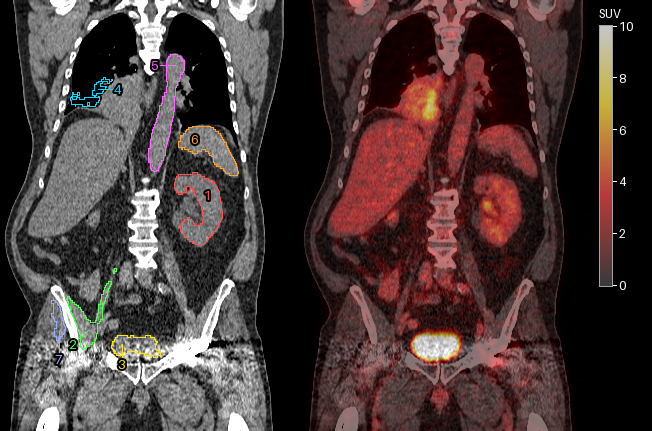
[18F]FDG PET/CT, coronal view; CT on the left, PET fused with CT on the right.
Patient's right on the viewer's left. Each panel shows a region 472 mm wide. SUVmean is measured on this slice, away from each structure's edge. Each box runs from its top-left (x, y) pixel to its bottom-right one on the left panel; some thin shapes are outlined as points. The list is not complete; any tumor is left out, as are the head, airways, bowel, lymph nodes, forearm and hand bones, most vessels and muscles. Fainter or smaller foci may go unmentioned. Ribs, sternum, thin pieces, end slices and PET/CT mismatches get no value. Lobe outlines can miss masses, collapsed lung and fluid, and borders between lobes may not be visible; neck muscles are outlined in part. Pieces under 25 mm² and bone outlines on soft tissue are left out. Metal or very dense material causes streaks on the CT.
The plane lies in the back part of the trunk.
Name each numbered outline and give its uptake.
1: left kidney, SUVmean about 3.3, above the liver
2: right iliopsoas, SUVmean about 0.7
3: urinary bladder, peak over SUV 10, where the scale ends
4: right lower lobe
5: aorta, SUVmean about 2.4, similar to the liver
6: spleen
7: right gluteus minimus, SUVmean about 0.8
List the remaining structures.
Right adrenal gland: (120, 165) to (125, 171)
Liver: (28, 118) to (126, 237)
Left lower lobe: (178, 81) to (235, 140)
Right middle lobe: (65, 105) to (70, 113)
Left upper lobe: (166, 13) to (226, 95); SUVmean about 0.5, well below the liver
Right upper lobe: (71, 13) to (135, 98); SUVmean about 0.6, well below the liver
Left iliac artery: (157, 281) to (169, 293); SUVmean about 2.8, similar to the liver
Left external iliac artery: (178, 322) to (183, 331)
Right iliac artery: (126, 279) to (130, 289) and (103, 311) to (110, 318)
Left iliac vein: (138, 275) to (152, 289); SUVmean about 2.6, similar to the liver
Left external iliac or femoral vein: (176, 330) to (182, 342)
Right iliac vein: (119, 262) to (130, 286); SUVmean about 2.4, similar to the liver
Right external iliac vein: (98, 319) to (106, 334)
Left gluteus medius: (227, 290) to (245, 336); SUVmean about 0.7
Right gluteus medius: (35, 305) to (52, 338); SUVmean about 0.8
Left gluteus minimus: (216, 304) to (228, 338); SUVmean about 0.7
Left iliopsoas: outline (164, 234) (177, 264) (179, 282) (183, 290) (185, 304) (193, 311) (194, 315) (206, 303) (209, 294) (215, 287) (218, 285) (219, 287) (215, 304) (208, 313) (200, 333) (193, 336) (186, 336) (184, 333) (184, 317) (180, 305) (164, 273) (164, 262) (162, 261) and (211, 367) to (217, 383); SUVmean about 0.8
Left hip bone: outline (227, 277) (232, 281) (233, 286) (230, 287) (228, 293) (220, 302) (212, 334) (210, 335) (210, 344) (200, 354) (200, 361) (193, 366) (186, 363) (166, 366) (147, 383) (144, 383) (141, 378) (143, 364) (158, 362) (181, 341) (188, 341) (200, 336) (206, 319) (216, 304) (220, 287); SUVmean about 1.0
Right hip bone: outline (53, 285) (58, 285) (62, 290) (74, 322) (78, 346) (84, 352) (87, 352) (91, 363) (77, 364) (73, 361) (71, 352) (74, 350) (71, 346) (70, 332) (68, 331) (62, 307) (51, 291) and (101, 352) to (139, 383) and (93, 347) to (97, 355); SUVmean about 0.9
Left clavicle: (199, 0) to (203, 1)
Left femur: (228, 410) to (248, 430); SUVmean about 0.7
Right femur: (36, 405) to (58, 430); SUVmean about 0.8
Left humerus: (228, 0) to (256, 14); SUVmean about 0.7
Right humerus: (49, 0) to (73, 6); SUVmean about 2.0
Left scapula: (230, 9) to (246, 20) and (211, 0) to (218, 6)
Right scapula: (55, 0) to (75, 14); SUVmean about 1.3
Vertebrae (parts of 10 levels): (127, 0) to (146, 8) and (154, 0) to (176, 8) and (138, 9) to (165, 27) and (141, 28) to (161, 42) and (141, 43) to (160, 55) and (140, 54) to (158, 65) and (144, 67) to (154, 74) and (135, 178) to (154, 196) and (131, 201) to (158, 218) and (128, 221) to (157, 241) and (129, 247) to (156, 267); SUVmean about 2.0
Right ribs: (117, 0) to (126, 8) and (129, 11) to (137, 18) and (87, 21) to (97, 29) and (136, 24) to (138, 33) and (75, 37) to (81, 48) and (70, 52) to (75, 63) and (66, 69) to (70, 78) and (63, 84) to (67, 95) and (59, 99) to (64, 110) and (54, 120) to (58, 130) and (45, 146) to (48, 155) and (39, 178) to (42, 186)
Left ribs: (167, 11) to (176, 16) and (202, 21) to (213, 29) and (162, 26) to (164, 31) and (219, 37) to (224, 46) and (224, 52) to (229, 61) and (227, 67) to (232, 76) and (228, 81) to (233, 93) and (230, 99) to (235, 111) and (233, 120) to (237, 132) and (241, 150) to (245, 160) and (244, 186) to (247, 198)
Increased uptake in or close to the left kidney lies at (184, 201) to (192, 211), (191, 227) to (202, 241) and (208, 191) to (215, 209); brightest of these: peak SUV 6.5 in this picture.
Increased uptake in the chest, right of the midline covers (105, 79) to (141, 121) (peak SUV 9.1 in this picture).